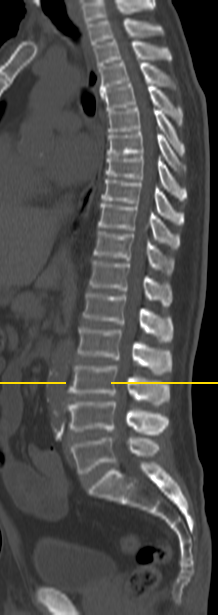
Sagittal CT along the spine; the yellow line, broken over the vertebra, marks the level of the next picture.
The slice is at L3.
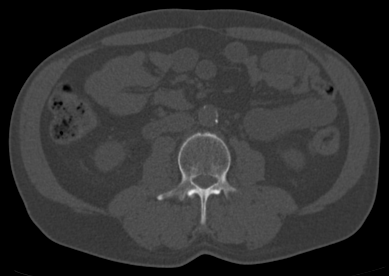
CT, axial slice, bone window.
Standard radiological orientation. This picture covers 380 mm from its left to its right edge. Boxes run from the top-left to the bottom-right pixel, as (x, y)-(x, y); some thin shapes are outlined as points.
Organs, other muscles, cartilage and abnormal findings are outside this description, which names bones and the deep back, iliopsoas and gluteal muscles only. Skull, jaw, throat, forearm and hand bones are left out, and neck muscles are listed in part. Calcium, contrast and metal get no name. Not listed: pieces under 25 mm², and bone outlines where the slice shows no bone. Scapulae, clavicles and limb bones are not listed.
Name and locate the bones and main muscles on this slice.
| Structure | Location |
|---|---|
| L3 vertebra | outline (198, 132) (214, 134) (228, 148) (231, 162) (224, 179) (235, 189) (226, 194) (221, 190) (208, 195) (204, 205) (204, 224) (201, 224) (201, 197) (197, 193) (185, 194) (183, 199) (178, 194) (158, 199) (159, 195) (177, 188) (181, 182) (179, 149) (187, 138) |
| left deep back muscles | (210, 197)-(277, 244) |
| right deep back muscles | (127, 201)-(198, 247) |
| left psoas | (232, 140)-(263, 184) |
| right psoas | (144, 138)-(172, 187) |